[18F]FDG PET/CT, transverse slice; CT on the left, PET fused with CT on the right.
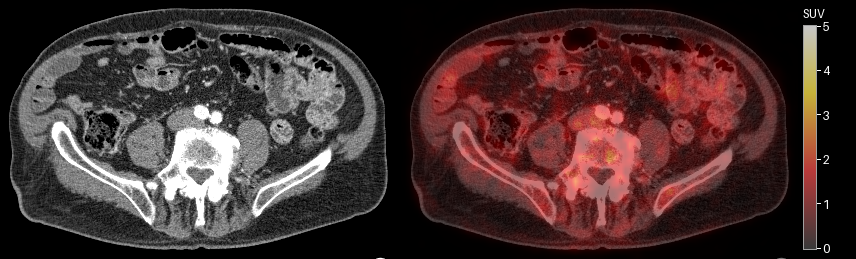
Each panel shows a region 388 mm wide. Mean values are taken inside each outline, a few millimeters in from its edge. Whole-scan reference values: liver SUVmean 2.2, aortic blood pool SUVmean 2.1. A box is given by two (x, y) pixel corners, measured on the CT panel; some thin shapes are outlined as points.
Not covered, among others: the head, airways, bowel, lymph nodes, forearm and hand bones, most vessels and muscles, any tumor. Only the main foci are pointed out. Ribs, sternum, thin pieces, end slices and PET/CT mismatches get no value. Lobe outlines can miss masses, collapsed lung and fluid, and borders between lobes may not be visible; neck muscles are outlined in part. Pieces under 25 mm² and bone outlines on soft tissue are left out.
Pelvis.
| Structure | Location | Uptake |
|---|---|---|
| right common iliac artery | (194, 104)-(207, 119) | - |
| left common iliac vein | (188, 118)-(205, 128) | - |
| right common iliac vein | (166, 111)-(190, 130) | SUVmean about 1.6, below the liver |
| left deep back muscles | (206, 201)-(247, 234) | SUVmean about 0.9 |
| right deep back muscles | (157, 200)-(193, 236) | SUVmean about 0.9 |
| left gluteus medius | outline (322, 174) (325, 175) (324, 182) (315, 191) (280, 199) (292, 189) (298, 188) (300, 184) | - |
| right gluteus medius | outline (52, 155) (59, 155) (78, 171) (124, 195) (133, 206) (133, 213) (108, 200) (66, 187) (55, 174) | SUVmean about 0.6 |
| left psoas | (239, 120)-(267, 170) | SUVmean about 1.0 |
| right psoas | (128, 123)-(164, 165) | SUVmean about 0.9 |
| right iliacus | (100, 163)-(130, 174) | - |
| left ilium | outline (328, 148) (330, 160) (324, 168) (277, 194) (258, 216) (252, 214) (255, 197) (263, 186) (298, 171) | SUVmean about 1.3 |
| right ilium | outline (55, 121) (64, 121) (76, 147) (98, 168) (126, 180) (141, 181) (154, 206) (151, 224) (125, 194) (62, 156) (52, 137) | SUVmean about 1.2 |
| sacrum | (146, 181)-(158, 190) | - |
| vertebrae (parts of two levels) | (159, 129)-(238, 225) and (235, 177)-(244, 182) and (208, 186)-(219, 200) | SUVmean about 1.7 |